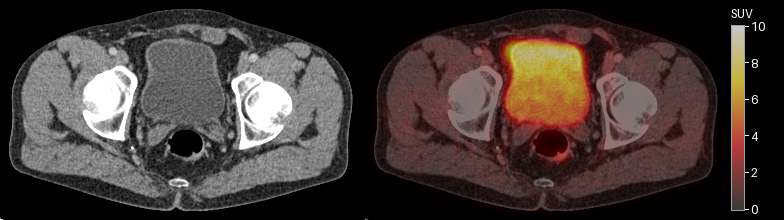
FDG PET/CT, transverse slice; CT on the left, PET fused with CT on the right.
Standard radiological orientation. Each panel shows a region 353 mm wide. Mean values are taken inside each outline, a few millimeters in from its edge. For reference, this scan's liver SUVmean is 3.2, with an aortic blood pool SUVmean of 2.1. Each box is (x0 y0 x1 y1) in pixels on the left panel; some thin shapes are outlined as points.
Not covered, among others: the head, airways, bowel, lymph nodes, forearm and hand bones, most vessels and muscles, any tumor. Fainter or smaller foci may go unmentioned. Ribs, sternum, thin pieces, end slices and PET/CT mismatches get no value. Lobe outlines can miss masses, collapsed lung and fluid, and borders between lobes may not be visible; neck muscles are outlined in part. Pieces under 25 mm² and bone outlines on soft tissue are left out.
The slice passes through the pelvis.
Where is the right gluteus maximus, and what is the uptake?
At (26 136 157 195); mean SUV 0.7.
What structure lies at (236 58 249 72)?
Left external iliac or femoral vein.
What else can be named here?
Left gluteus minimus: (287 79 312 137); mean SUV 0.9
Left external iliac or femoral artery: (249 53 259 61)
Right gluteus medius: (21 71 57 138); mean SUV 0.9
Right external iliac or femoral artery: (109 47 115 55)
Left femur: (245 81 292 126); mean SUV 0.4
Coccyx or lowest sacrum: (170 178 186 186)
Left iliopsoas muscle: (252 50 296 77); mean SUV 0.8
Bladder: (141 40 223 123); SUV up to 8.8 here
Right pelvic bone around the acetabulum: (84 65 137 140); mean SUV 0.6
Right iliopsoas muscle: (72 41 112 69); mean SUV 0.9
Right femur: (81 78 121 113); mean SUV 0.5
Left gluteus maximus: (200 142 331 195); mean SUV 0.8
Right gluteus minimus: (53 93 86 130); mean SUV 1.1
Left pelvic bone around the acetabulum: (232 73 282 149); mean SUV 0.9
Left gluteus medius: (301 93 336 146); mean SUV 0.9
Right external iliac or femoral vein: (116 50 128 63)